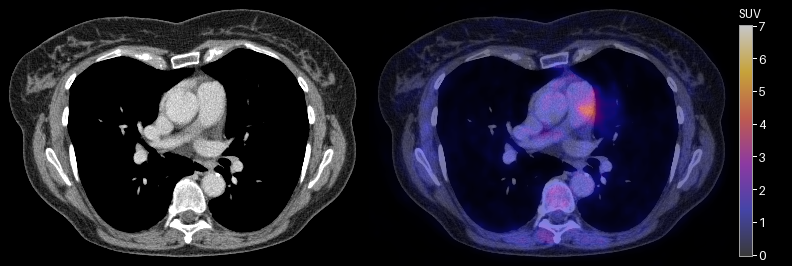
[18F]FDG PET/CT, axial slice; CT on the left, PET fused with CT on the right.
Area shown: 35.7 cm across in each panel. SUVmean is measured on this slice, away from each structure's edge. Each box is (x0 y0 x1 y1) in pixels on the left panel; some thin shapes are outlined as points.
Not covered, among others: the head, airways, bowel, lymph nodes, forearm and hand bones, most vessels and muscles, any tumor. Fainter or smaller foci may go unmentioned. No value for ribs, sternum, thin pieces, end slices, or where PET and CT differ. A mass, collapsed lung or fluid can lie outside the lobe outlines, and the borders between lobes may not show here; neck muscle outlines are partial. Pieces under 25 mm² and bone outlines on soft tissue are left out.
Thoracic level.
Lower lobe of the left lung (209 138 305 230): mean SUV 0.4. The lower lobe of the right lung is at (77 145 193 230), mean SUV 0.3. The middle lobe of the right lung is at (68 58 159 158), mean SUV 0.3. Upper lobe of the left lung (203 48 308 158): mean SUV 0.5. The upper lobe of the right lung is at outline 120,58 134,59 155,70 190,70 159,95. Left atrium at (195 140 202 147). The right atrium is at (159 94 167 108). Aorta (166 93 194 123) and (202 173 225 197): mean SUV 1.4. The pulmonary trunk is at (194 80 224 123), mean SUV 2.5. The pulmonary artery is at (234 162 242 170) and (167 141 176 145). Left paraspinal muscles (194 231 230 246): mean SUV 1.4. Right paraspinal muscles, (152 230 182 244), mean SUV 1.8. The left scapula is at (309 150 332 186). The right scapula is at (46 149 68 182). Sternum: (170 52 199 67). Vertebrae (parts of two levels) (172 181 205 212) and (169 221 208 235) and (185 236 190 243): mean SUV 1.9. Right ribs: (97 50 120 60) and (66 74 74 87) and (63 107 68 124) and (69 145 77 180). Left ribs: (249 45 276 57) and (299 78 307 90) and (308 107 313 123) and (302 144 310 180).